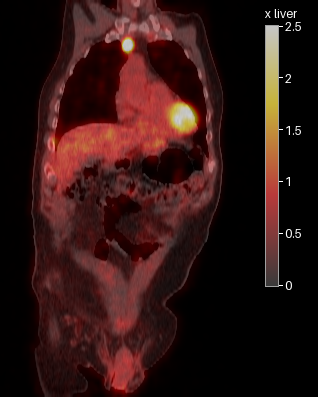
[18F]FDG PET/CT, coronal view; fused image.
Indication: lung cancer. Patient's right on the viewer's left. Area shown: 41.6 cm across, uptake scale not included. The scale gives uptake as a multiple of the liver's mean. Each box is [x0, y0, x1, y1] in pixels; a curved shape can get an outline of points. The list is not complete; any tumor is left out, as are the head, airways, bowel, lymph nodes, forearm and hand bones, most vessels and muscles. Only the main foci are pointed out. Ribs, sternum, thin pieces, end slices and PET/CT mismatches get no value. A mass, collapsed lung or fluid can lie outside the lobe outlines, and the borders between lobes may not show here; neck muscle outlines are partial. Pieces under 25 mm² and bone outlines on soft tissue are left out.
The plane lies in the front part of the trunk.
[{"structure": "gallbladder", "location": "[62, 175, 73, 187]"}, {"structure": "liver", "location": "[56, 125, 151, 193]", "uptake": "here 0.9 times the whole liver's mean"}, {"structure": "right lower lobe", "location": "[56, 116, 72, 137] and [74, 113, 93, 124]"}, {"structure": "right middle lobe", "location": "[60, 78, 118, 127]", "uptake": "mean uptake 0.2 times the liver's"}, {"structure": "left upper lobe", "location": "outline 162,41 163,44 166,41 169,41 170,44 178,44 185,58 196,69 202,88 203,105 205,106 206,149 203,149 201,143 196,143 193,140 194,134 200,130 200,116 197,109 191,102 186,102 176,90 169,87 166,78 157,71 151,62 147,47 149,44 161,44", "uptake": "mean uptake 0.2 times the liver's"}, {"structure": "right upper lobe", "location": "[73, 41, 126, 83]", "uptake": "mean uptake 0.2 times the liver's"}, {"structure": "stomach", "location": "[143, 138, 166, 155] and [106, 156, 131, 171]", "uptake": "mean uptake 0.7 times the liver's"}, {"structure": "myocardium", "location": "[166, 103, 196, 133]", "uptake": "peak above 2.5 times the liver's mean, the top of the scale"}, {"structure": "right atrium", "location": "[114, 91, 129, 118]", "uptake": "mean uptake 0.7 times the liver's"}, {"structure": "left ventricle", "location": "[174, 109, 192, 130]", "uptake": "mean uptake 2.1 times the liver's"}, {"structure": "right ventricle", "location": "[128, 88, 181, 140]", "uptake": "mean uptake 0.8 times the liver's"}, {"structure": "aorta", "location": "[121, 56, 145, 102]", "uptake": "mean uptake 0.7 times the liver's"}, {"structure": "pulmonary artery", "location": "[149, 81, 163, 90]"}, {"structure": "left clavicle", "location": "[150, 16, 159, 30]"}, {"structure": "right clavicle", "location": "[116, 19, 129, 33]"}, {"structure": "sternum", "location": "[127, 22, 151, 33]"}, {"structure": "right ribs", "location": "[105, 34, 110, 43] and [85, 50, 88, 55] and [70, 66, 73, 74] and [60, 84, 63, 93] and [55, 100, 58, 112] and [53, 119, 56, 127] and [48, 138, 53, 152] and [44, 163, 53, 177]"}, {"structure": "left ribs", "location": "[166, 31, 171, 40] and [185, 50, 187, 58] and [198, 69, 200, 77] and [204, 88, 206, 99] and [206, 113, 209, 121] and [207, 131, 211, 143] and [209, 159, 213, 171]"}]
Focal uptake in the chest, near the midline, next to the right upper lobe, at [122, 38, 134, 52]: peak above 2.5 times the liver's mean, the top of the scale.